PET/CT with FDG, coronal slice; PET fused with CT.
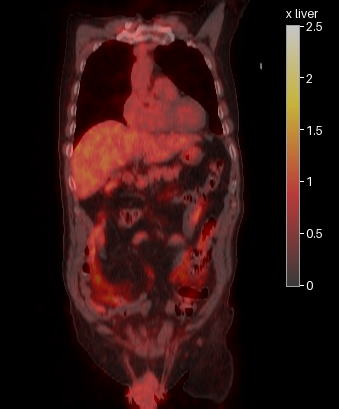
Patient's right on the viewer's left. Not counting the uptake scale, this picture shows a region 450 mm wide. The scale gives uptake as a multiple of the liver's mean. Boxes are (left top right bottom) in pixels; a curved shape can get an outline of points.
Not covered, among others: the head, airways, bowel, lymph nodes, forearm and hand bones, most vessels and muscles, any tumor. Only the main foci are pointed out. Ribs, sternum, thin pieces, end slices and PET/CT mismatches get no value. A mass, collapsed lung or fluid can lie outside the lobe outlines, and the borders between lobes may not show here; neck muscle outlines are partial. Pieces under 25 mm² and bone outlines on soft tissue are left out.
The plane lies in the front part of the trunk.
| Structure | Location | Uptake |
|---|---|---|
| gallbladder | (110 169 120 177) | - |
| liver | (72 122 200 199) | here 1.0 times the whole liver's mean |
| right lower lobe | (74 134 80 146) | - |
| right middle lobe | (75 91 129 133) | mean uptake 0.2 times the liver's |
| left upper lobe | (154 44 221 130) | mean uptake 0.2 times the liver's |
| right upper lobe | (80 41 133 96) | mean uptake 0.2 times the liver's |
| pancreas | (136 165 180 189) | mean uptake 0.7 times the liver's |
| stomach | (180 147 202 164) | mean uptake 0.7 times the liver's |
| myocardium | (165 97 206 133) | mean uptake 0.5 times the liver's |
| right atrium | (122 94 146 130) | mean uptake 0.8 times the liver's |
| left ventricle | (176 103 202 127) | mean uptake 0.6 times the liver's |
| right ventricle | (146 87 178 133) | mean uptake 0.7 times the liver's |
| aorta | (131 56 152 102) | mean uptake 0.7 times the liver's |
| portal and splenic vein | (135 156 142 161) | - |
| pulmonary artery | (154 78 172 86) | - |
| right clavicle | (125 22 130 30) | - |
| sternum | (131 25 167 43) | - |
| right ribs | (94 44 100 49) and (80 62 85 71) and (75 84 79 93) and (71 106 75 115) and (70 125 74 133) and (67 144 71 155) and (69 175 75 189) | - |
| left ribs | (187 41 196 46) and (205 59 210 68) and (214 81 219 93) and (218 109 222 118) and (222 125 227 133) and (230 147 235 158) | - |